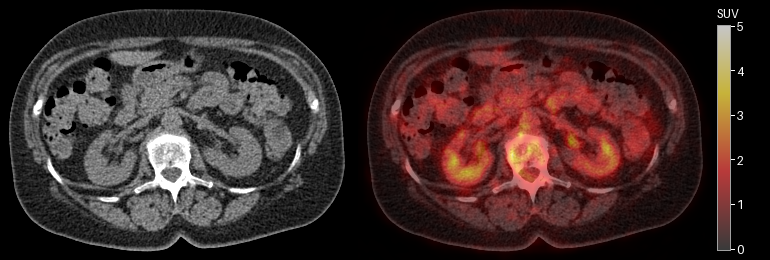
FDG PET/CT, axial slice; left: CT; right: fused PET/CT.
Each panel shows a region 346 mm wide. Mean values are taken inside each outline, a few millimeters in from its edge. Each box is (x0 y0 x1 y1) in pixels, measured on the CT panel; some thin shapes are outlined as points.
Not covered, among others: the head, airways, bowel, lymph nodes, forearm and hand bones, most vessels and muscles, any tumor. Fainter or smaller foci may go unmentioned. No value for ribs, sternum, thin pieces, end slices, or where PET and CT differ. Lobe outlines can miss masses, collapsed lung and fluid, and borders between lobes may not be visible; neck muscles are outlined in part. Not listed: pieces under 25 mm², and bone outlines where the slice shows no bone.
Abdomen.
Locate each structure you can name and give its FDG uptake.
Outlined structures:
Left kidney: (203 126 261 176); SUVmean about 2.1
Right kidney: (85 131 134 185); SUVmean about 2.5
Liver: (111 51 159 65)
Pancreas: (137 77 188 114); SUVmean about 1.6
Stomach: (132 52 201 85); SUVmean about 1.1
Aorta: (162 109 182 128); SUVmean about 1.9
Inferior vena cava: (135 117 148 126)
Left deep back muscles: (180 187 245 223); SUVmean about 0.6
Right deep back muscles: (97 194 170 228); SUVmean about 0.7
Left psoas: (195 151 202 168)
Right psoas: (140 157 148 174)
Vertebra: outline 165,135 188,141 188,171 192,177 211,183 210,186 188,180 179,187 174,200 172,192 159,183 138,193 135,191 155,179 148,147 152,141; SUVmean about 2.5
Right ribs: (34 101 41 113) and (48 158 61 182) and (99 197 118 201)
Left ribs: (311 100 316 110) and (289 144 299 168) and (231 187 255 193)